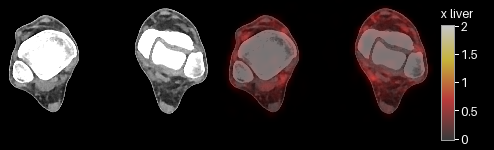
FDG PET/CT, transverse slice; left: CT; right: fused PET/CT.
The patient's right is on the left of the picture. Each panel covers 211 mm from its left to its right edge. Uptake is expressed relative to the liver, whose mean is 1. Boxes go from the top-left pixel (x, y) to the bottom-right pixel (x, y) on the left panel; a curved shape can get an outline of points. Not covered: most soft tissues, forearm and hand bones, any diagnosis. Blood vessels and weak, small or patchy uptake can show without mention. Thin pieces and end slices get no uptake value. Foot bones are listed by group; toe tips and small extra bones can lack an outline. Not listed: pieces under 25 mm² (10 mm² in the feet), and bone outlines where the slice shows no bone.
The slice passes through the ankles or feet.
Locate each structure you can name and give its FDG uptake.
Anatomy and uptake:
- Left fibula: (183, 51) to (204, 78); mean uptake 0.1 times the liver's
- Right fibula: (13, 59) to (33, 82); mean uptake 0.1 times the liver's
- Left tibia: (138, 28) to (194, 59); mean uptake 0.1 times the liver's
- Right tibia: (17, 29) to (76, 79); mean uptake 0.1 times the liver's
- Left tarsal bones: (151, 40) to (188, 73); mean uptake 0.1 times the liver's